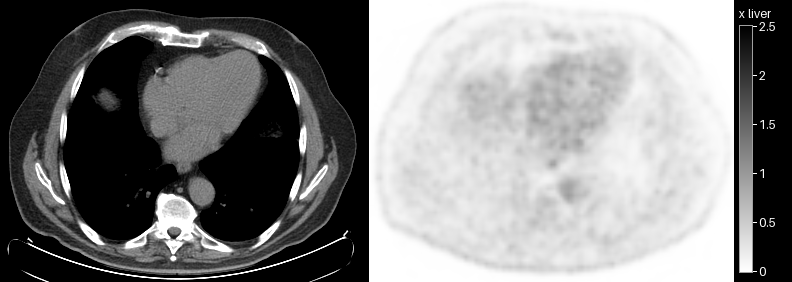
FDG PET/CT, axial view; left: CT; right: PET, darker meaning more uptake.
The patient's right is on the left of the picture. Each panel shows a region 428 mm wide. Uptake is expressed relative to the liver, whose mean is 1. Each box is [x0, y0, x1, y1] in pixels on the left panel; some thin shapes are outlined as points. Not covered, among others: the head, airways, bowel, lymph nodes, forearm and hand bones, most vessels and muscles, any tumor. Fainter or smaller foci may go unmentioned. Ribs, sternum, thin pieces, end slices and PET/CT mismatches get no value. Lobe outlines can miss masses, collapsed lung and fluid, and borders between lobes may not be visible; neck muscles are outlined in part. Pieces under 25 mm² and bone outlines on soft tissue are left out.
Chest.
Structures:
Liver: [99, 91, 114, 106]
Lower lobe of the left lung: [201, 139, 297, 240]; about 0.2 x liver
Lower lobe of the right lung: [64, 95, 175, 238]; about 0.3 x liver
Middle lobe of the right lung: [77, 36, 152, 103] and [121, 113, 137, 131]; about 0.2 x liver
Upper lobe of the left lung: outline 262,55 280,69 288,85 298,133 292,133 291,124 284,126 288,120 283,115 287,116 288,113 277,109 274,113 267,114 249,132 247,139 229,145 260,103 270,84 269,72 261,61; about 0.2 x liver
Heart muscle: outline 235,51 246,52 256,60 260,70 259,86 240,126 227,137 215,141 214,138 233,121 248,94 253,78 250,63 242,57 227,61 216,75 205,100 187,113 186,109 211,68 224,55; about 0.5 x liver
Left atrium: [165, 123, 213, 160]; about 0.7 x liver
Right atrium: [142, 83, 180, 137]; about 0.7 x liver
Left ventricle: [187, 58, 252, 137]; about 0.7 x liver
Right ventricle: [160, 55, 222, 110]; about 0.7 x liver
Aorta: [188, 177, 215, 206]; about 0.8 x liver
Left paraspinal muscles: [178, 245, 219, 261]; about 0.2 x liver
Right paraspinal muscles: [135, 242, 168, 258]; about 0.3 x liver
Left scapula: [300, 166, 326, 198]
Right scapula: outline 36,164 40,166 49,180 54,194 63,203 56,200 50,190 39,179 35,167
Sternum: [167, 31, 200, 47]
Vertebrae (parts of two levels): [155, 195, 195, 241] and [166, 241, 181, 253]
Right ribs: [100, 41, 110, 49] and [71, 70, 83, 97] and [60, 115, 65, 141] and [60, 167, 70, 196] and outline 156,222 156,230 149,236 148,234 146,235 146,241 143,244 131,247 126,246 129,241 144,233 and [81, 224, 103, 244]
Left ribs: [286, 73, 299, 105] and [299, 129, 305, 154] and [289, 175, 300, 200] and [252, 222, 278, 248] and outline 194,223 207,236 230,250 204,246 200,241 201,238 192,232 191,227